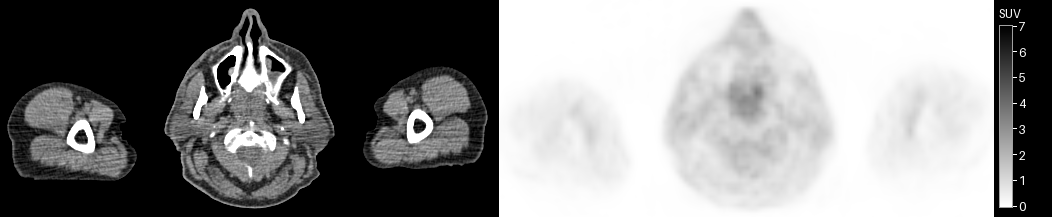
18F-FDG PET/CT, transverse slice; left: CT; right: PET, darker meaning more uptake.
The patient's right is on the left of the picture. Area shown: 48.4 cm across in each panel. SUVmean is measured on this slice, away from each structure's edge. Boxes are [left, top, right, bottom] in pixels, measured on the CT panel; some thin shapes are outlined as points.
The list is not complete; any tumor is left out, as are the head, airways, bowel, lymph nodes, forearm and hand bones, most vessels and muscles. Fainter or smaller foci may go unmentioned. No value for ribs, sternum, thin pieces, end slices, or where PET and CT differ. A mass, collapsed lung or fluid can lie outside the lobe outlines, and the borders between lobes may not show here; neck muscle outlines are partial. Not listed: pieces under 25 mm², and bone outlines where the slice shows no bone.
Level of the upper cervical spine.
Structures:
- Left humerus: [407, 109, 432, 143]; SUVmean 0.7
- Right humerus: [67, 119, 94, 153]; SUVmean 0.6
- Cervical vertebrae (parts of two levels): [224, 130, 239, 142] and [263, 131, 276, 149] and [230, 131, 260, 150]